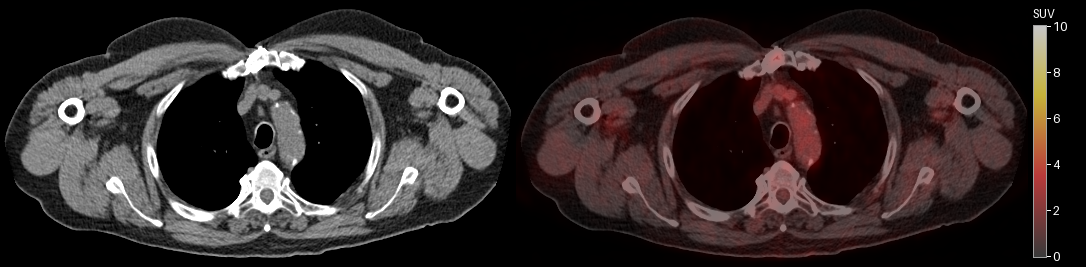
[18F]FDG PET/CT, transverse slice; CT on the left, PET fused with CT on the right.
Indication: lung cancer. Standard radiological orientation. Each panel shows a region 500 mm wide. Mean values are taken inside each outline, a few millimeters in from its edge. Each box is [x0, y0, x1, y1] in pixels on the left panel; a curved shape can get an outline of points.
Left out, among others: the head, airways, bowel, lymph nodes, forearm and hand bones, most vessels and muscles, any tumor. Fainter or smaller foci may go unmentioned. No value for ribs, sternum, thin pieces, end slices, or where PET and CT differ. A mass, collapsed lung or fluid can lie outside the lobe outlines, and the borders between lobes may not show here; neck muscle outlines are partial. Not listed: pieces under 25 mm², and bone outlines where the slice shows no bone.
Thoracic level.
Structures:
Left lower lobe: [292, 172, 353, 203]; SUVmean about 0.4
Left upper lobe: [277, 62, 370, 177]; SUVmean about 0.5
Right upper lobe: [158, 78, 256, 209]; SUVmean about 0.4
Aorta: [272, 105, 303, 161]; SUVmean about 2.2
Left deep back muscles: [272, 212, 305, 229]; SUVmean about 0.6
Right deep back muscles: [229, 212, 262, 232]; SUVmean about 0.9
Left humerus: [438, 87, 464, 114]; SUVmean about 0.5
Right humerus: [58, 98, 84, 123]; SUVmean about 0.7
Left scapula: outline 408,166 415,168 417,172 413,182 403,184 381,211 368,217 366,215 368,213 379,210 393,196 403,172; SUVmean about 0.9
Right scapula: outline 113,176 120,179 133,206 145,216 160,221 159,225 140,215 123,194 112,192 107,187 107,182; SUVmean about 0.8
Sternum: [236, 48, 281, 75]
Vertebrae (parts of three levels): [257, 161, 282, 177] and [249, 165, 280, 198] and [235, 196, 300, 217] and [274, 198, 282, 201] and [264, 224, 270, 231]
Right ribs: [157, 85, 180, 115] and [147, 147, 157, 178] and outline 242,179 250,187 250,193 233,214 220,211 230,206 237,199 242,190 and [172, 202, 217, 220]
Left ribs: [298, 58, 303, 66] and [343, 70, 367, 94] and [361, 138, 379, 185] and outline 285,179 290,190 304,201 318,206 333,207 334,211 328,214 303,212 284,193